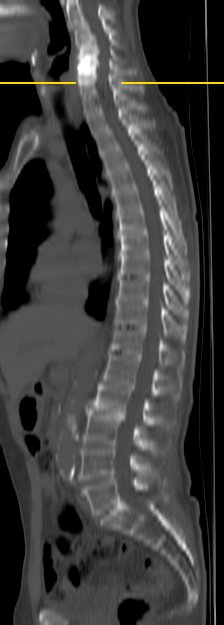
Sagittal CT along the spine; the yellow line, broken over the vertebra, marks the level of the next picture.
Level: C7.
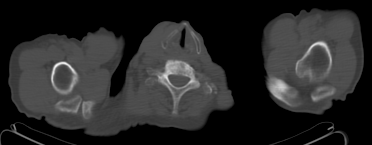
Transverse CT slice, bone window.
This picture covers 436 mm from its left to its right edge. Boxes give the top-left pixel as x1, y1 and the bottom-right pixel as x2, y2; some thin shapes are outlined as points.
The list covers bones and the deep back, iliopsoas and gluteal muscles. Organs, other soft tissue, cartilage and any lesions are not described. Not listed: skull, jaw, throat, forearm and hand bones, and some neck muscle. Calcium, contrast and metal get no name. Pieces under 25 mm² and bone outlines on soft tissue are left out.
The C7 vertebra is at outline 167,61 184,62 207,78 201,79 198,87 190,88 180,96 176,113 172,112 173,97 169,89 147,71 149,68 161,68. The part of T1 is at x1=203 y1=85 x2=211 y2=93 and x1=146 y1=79 x2=152 y2=85. The left clavicle is at x1=271 y1=78 x2=296 y2=104. The right clavicle is at x1=82 y1=101 x2=93 y2=117. Left humerus at x1=296 y1=40 x2=331 y2=83. Right humerus at x1=51 y1=61 x2=78 y2=96. Left scapula: x1=312 y1=82 x2=334 y2=100. Right scapula: x1=56 y1=95 x2=81 y2=112. The left deep back muscles are at x1=181 y1=93 x2=205 y2=113. Right deep back muscles at x1=148 y1=88 x2=167 y2=109.